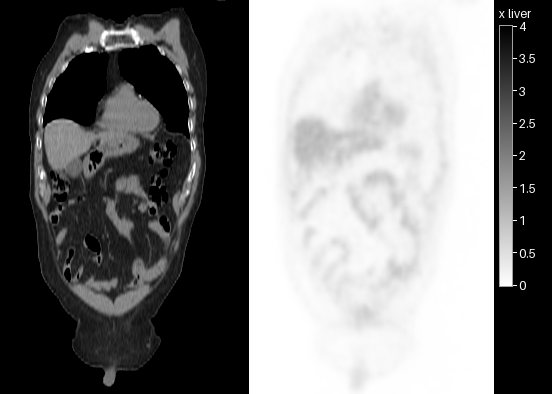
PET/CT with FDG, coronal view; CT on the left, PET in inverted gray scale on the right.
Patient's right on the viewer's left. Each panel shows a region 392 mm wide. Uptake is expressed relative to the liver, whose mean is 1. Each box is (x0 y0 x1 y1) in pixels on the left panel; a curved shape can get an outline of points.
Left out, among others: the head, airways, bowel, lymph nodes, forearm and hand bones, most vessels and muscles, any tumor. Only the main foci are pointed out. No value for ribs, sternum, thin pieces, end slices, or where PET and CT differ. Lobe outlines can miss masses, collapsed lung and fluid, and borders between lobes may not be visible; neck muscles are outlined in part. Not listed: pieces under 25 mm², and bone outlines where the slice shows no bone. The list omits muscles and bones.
The plane lies in the front part of the trunk.
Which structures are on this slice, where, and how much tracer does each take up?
[{"structure": "gallbladder", "location": "(65 159 81 177)", "uptake": "about 0.4 x liver"}, {"structure": "liver", "location": "(44 119 119 168)", "uptake": "mean uptake on this slice 1.0 times the whole liver's mean"}, {"structure": "lower lobe of the left lung", "location": "(167 122 188 137)"}, {"structure": "middle lobe of the right lung", "location": "(43 88 105 124)", "uptake": "about 0.2 x liver"}, {"structure": "upper lobe of the left lung", "location": "(119 47 188 124)", "uptake": "about 0.2 x liver"}, {"structure": "upper lobe of the right lung", "location": "(54 53 107 87)", "uptake": "about 0.1 x liver"}, {"structure": "stomach with its contents", "location": "(86 134 139 171)", "uptake": "about 0.8 x liver"}, {"structure": "heart muscle", "location": "(128 100 160 130)"}, {"structure": "left ventricle", "location": "(135 106 155 127)", "uptake": "about 0.8 x liver"}, {"structure": "right ventricle", "location": "(99 88 137 133)", "uptake": "about 0.7 x liver"}]